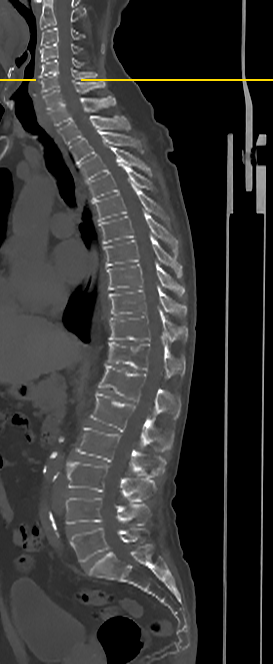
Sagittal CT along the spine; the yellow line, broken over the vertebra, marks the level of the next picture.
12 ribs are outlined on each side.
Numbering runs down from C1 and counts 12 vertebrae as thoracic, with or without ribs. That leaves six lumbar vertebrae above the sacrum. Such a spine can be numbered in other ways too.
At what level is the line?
Level: C6.
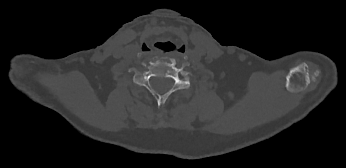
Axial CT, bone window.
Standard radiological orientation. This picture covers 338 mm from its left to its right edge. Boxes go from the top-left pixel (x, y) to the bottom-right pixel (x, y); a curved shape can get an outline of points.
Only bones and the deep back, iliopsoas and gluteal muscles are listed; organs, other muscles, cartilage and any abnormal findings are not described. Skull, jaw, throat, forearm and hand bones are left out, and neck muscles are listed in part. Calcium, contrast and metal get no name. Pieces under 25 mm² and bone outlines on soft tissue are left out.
On this slice:
C6 vertebra: outline (155, 58) (173, 60) (177, 69) (184, 63) (189, 65) (186, 73) (177, 74) (177, 79) (150, 76) (146, 80) (157, 99) (146, 88) (137, 85) (132, 80) (134, 72) (129, 71) (146, 72) (147, 69) (138, 63) (148, 66) and (174, 81) to (189, 90)
Part of C7: (178, 77) to (191, 83) and (160, 92) to (166, 96)
Left clavicle: (276, 63) to (309, 91)
Left scapula: (310, 69) to (322, 83)
Left deep back muscles (part): (171, 104) to (192, 123)
Right deep back muscles (part): (131, 104) to (148, 118)